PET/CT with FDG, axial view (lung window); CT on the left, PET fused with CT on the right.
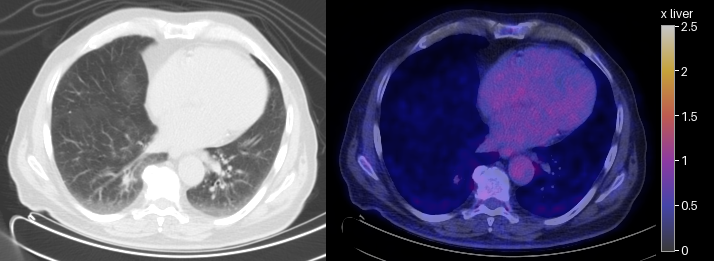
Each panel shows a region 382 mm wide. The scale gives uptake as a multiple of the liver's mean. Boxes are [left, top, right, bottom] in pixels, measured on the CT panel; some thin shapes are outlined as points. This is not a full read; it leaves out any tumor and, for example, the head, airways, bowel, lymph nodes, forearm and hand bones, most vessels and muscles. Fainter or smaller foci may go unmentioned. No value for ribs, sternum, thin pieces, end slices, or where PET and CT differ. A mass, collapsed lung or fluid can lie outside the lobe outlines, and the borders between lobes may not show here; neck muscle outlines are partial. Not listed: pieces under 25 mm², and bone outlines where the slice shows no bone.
Thoracic level.
[{"structure": "left lower lobe", "location": "[187, 132, 282, 217]", "uptake": "mean uptake 0.4 times the liver's"}, {"structure": "right lower lobe", "location": "[51, 113, 167, 213]", "uptake": "mean uptake 0.4 times the liver's"}, {"structure": "right middle lobe", "location": "[51, 34, 155, 122]", "uptake": "mean uptake 0.2 times the liver's"}, {"structure": "left upper lobe", "location": "outline 251,55 259,59 277,79 286,120 282,135 278,131 260,131 238,140 239,136 260,119 269,96 269,84 265,74", "uptake": "mean uptake 0.3 times the liver's"}, {"structure": "myocardium", "location": "outline 247,68 255,70 264,79 267,91 263,110 248,128 233,137 222,139 220,134 242,123 254,111 260,97 257,80 251,75 244,75 235,79 219,94 198,99 197,95 227,73", "uptake": "mean uptake 0.6 times the liver's"}, {"structure": "left atrium", "location": "[163, 109, 219, 147]", "uptake": "mean uptake 0.8 times the liver's"}, {"structure": "right atrium", "location": "[148, 66, 191, 119]", "uptake": "mean uptake 0.7 times the liver's"}, {"structure": "left ventricle", "location": "[196, 76, 259, 133]", "uptake": "mean uptake 0.8 times the liver's"}, {"structure": "right ventricle", "location": "[173, 47, 248, 95]", "uptake": "mean uptake 0.7 times the liver's"}, {"structure": "aorta", "location": "[178, 156, 204, 186]", "uptake": "mean uptake 0.8 times the liver's"}, {"structure": "left deep back muscles", "location": "[164, 218, 202, 236]", "uptake": "mean uptake 0.4 times the liver's"}, {"structure": "right deep back muscles", "location": "[118, 216, 155, 233]", "uptake": "mean uptake 0.3 times the liver's"}, {"structure": "left scapula", "location": "[266, 174, 293, 202]"}, {"structure": "right scapula", "location": "[28, 156, 47, 179]"}, {"structure": "sternum", "location": "[163, 24, 194, 38]"}, {"structure": "vertebrae (parts of two levels)", "location": "[148, 170, 177, 200] and [133, 206, 187, 223] and [158, 218, 163, 224]"}, {"structure": "right ribs", "location": "[47, 74, 58, 102] and [44, 127, 51, 158] and [82, 210, 122, 220]"}, {"structure": "left ribs", "location": "[260, 55, 281, 82] and [286, 109, 292, 133] and [274, 147, 285, 172] and outline 261,190 263,193 259,200 243,216 226,224 214,223 216,220 228,218 239,212"}]